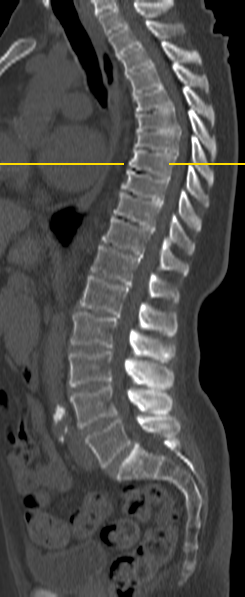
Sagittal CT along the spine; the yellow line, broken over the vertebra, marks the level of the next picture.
The slice is at T8.
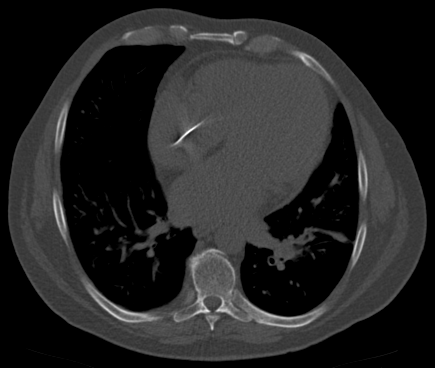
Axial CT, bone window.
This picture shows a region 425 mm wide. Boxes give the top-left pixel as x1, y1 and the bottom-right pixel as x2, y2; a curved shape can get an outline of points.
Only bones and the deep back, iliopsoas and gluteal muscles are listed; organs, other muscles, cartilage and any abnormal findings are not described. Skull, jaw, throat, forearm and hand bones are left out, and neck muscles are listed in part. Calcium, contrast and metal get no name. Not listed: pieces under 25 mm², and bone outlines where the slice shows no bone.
Labeled structures:
- Part of T7: x1=206 y1=314 x2=218 y2=329
- T8 vertebra: x1=173 y1=250 x2=249 y2=321
- Left 5th rib: outline 293,51 300,51 312,57 326,71 332,80 332,84 325,76 313,70 296,56
- Left 6th rib: x1=358 y1=151 x2=366 y2=199
- Left 7th rib: x1=350 y1=223 x2=365 y2=270
- Left 8th rib: outline 235,291 255,308 275,316 305,316 323,309 302,326 258,323 234,302
- Right 6th rib: x1=55 y1=103 x2=66 y2=153
- Right 7th rib: x1=53 y1=193 x2=68 y2=246
- Right 8th rib: outline 87,284 121,310 162,317 152,321 124,321 116,318 96,301 87,289 and x1=184 y1=291 x2=192 y2=304
- Sternum: x1=190 y1=33 x2=236 y2=44
- Left deep back muscles: x1=216 y1=317 x2=268 y2=339
- Right deep back muscles: x1=156 y1=317 x2=206 y2=336